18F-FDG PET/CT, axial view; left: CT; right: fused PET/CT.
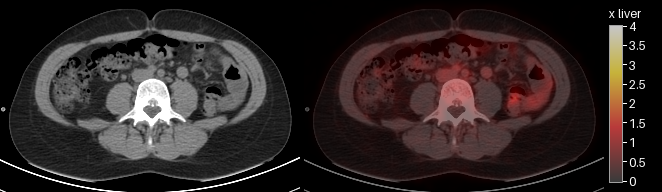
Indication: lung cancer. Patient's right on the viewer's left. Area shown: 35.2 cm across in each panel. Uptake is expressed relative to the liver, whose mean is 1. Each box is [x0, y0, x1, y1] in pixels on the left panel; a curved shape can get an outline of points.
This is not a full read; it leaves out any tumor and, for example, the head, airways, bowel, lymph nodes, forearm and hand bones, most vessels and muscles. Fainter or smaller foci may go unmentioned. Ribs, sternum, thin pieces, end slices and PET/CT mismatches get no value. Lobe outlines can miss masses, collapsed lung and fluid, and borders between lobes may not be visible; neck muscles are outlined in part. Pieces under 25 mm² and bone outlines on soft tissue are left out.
Abdomen.
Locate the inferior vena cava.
At [134, 70, 150, 79].
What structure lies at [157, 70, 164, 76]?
Left common iliac artery.
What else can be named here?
Right deep back muscles: [100, 124, 146, 157]; mean uptake 0.3 times the liver's
Left deep back muscles: [156, 124, 203, 158]; mean uptake 0.3 times the liver's
Right common iliac artery: [148, 65, 155, 72]
Left psoas: [172, 81, 195, 115]; mean uptake 0.2 times the liver's
Right psoas: [107, 83, 132, 113]; mean uptake 0.3 times the liver's
Vertebra: [120, 79, 184, 125]; mean uptake 0.8 times the liver's